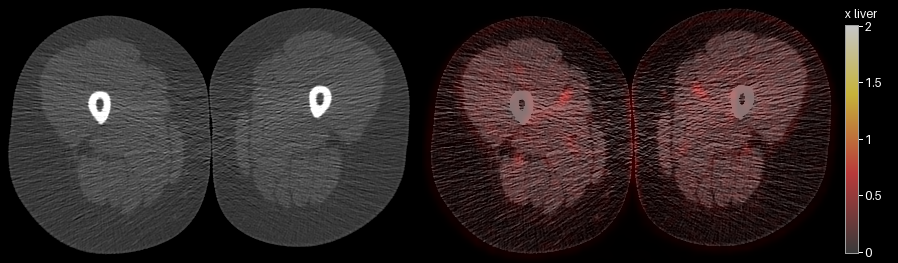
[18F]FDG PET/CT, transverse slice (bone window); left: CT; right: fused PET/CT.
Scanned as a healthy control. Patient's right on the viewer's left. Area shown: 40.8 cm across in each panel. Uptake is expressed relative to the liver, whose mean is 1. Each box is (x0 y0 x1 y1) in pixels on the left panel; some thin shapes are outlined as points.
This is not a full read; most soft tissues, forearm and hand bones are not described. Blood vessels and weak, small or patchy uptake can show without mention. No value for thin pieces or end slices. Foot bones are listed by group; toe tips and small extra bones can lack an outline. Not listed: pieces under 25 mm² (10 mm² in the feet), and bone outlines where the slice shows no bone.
The slice passes through the thighs.
The left femur is at (307 84 332 118), mean uptake 0.2 times the liver's. Right femur, (87 90 111 124), mean uptake 0.1 times the liver's.